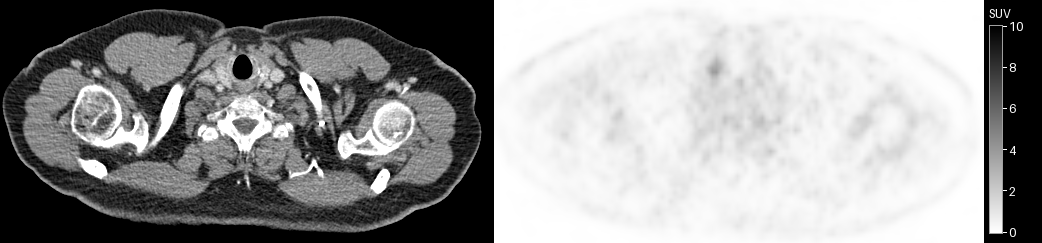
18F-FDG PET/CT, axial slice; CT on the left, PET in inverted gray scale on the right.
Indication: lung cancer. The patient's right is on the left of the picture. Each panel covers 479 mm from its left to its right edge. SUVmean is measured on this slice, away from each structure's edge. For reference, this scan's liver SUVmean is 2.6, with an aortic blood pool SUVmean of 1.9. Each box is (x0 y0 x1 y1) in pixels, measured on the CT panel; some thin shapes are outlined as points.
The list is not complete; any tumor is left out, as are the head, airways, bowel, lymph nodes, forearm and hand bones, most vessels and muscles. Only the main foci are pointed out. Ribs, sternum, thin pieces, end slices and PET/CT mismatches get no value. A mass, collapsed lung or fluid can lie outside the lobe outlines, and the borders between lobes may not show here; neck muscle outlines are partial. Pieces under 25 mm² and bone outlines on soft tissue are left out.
Lower neck.
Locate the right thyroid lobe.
At (216 65 230 87).
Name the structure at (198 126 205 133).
Right rib.
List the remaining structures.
Left thyroid lobe: (258 64 269 85)
Right deep back muscles (part): (206 139 236 170); SUVmean about 1.0
Left scapula: (338 129 392 157) and (371 169 389 193); SUVmean about 0.7
Left clavicle: (300 72 321 114); SUVmean about 0.6
Right humerus: (71 85 121 145); SUVmean about 0.7
Right clavicle: outline 177,84 182,91 172,120 164,134 147,146 157,133 165,103; SUVmean about 0.5
Left humerus: (370 101 413 149); SUVmean about 0.6
Left rib: (285 123 291 128)
Right scapula: (101 116 148 152) and (79 159 106 177); SUVmean about 0.8
Vertebrae (parts of two levels): (208 99 282 152) and (274 125 287 137) and (203 127 217 140); SUVmean about 1.4
Left deep back muscles (part): (254 141 282 174); SUVmean about 1.1
A focus of increased uptake lies in the right thyroid lobe, at (218 69 223 73); peak SUV 3.9 in this picture.